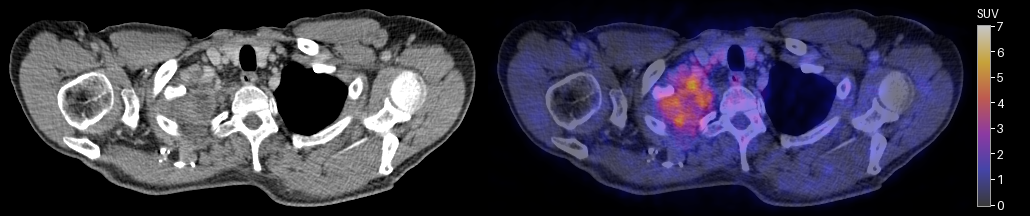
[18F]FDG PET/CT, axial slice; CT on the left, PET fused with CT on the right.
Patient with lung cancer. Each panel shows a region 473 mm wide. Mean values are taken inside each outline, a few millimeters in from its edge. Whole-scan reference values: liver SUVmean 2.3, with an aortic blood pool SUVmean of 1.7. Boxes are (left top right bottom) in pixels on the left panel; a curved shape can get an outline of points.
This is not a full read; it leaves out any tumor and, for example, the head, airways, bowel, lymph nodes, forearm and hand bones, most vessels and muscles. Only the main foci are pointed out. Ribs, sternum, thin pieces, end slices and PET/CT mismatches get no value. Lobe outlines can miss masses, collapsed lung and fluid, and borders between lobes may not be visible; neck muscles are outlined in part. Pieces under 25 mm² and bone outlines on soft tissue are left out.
Lower neck and top of the chest.
Anatomy and uptake:
Left upper lobe: (275 64 345 133); SUVmean 0.5, well below the liver
Left thyroid lobe: (244 39 270 66)
Right thyroid lobe: (223 39 243 64)
Left deep back muscles: (262 136 291 166); SUVmean 0.7
Right deep back muscles: (212 133 248 163); SUVmean 1.0
Left clavicle: (297 38 319 56)
Right clavicle: (153 59 176 95); SUVmean 0.5
Left humerus: (388 71 425 114); SUVmean 0.4
Right humerus: (58 72 113 129); SUVmean 0.4
Left scapula: outline 387,97 397,109 410,116 392,127 398,146 391,170 381,173 382,138 362,122 360,115 378,112; SUVmean 1.0
Right scapula: (120 93 138 128) and (65 137 99 158); SUVmean 0.4
Vertebrae (parts of two levels): (232 87 267 115) and outline 266,110 278,129 269,132 259,142 256,148 257,170 251,140 244,132 234,130 219,136 215,131 232,116 242,114 242,124 248,130 258,130 263,120 257,113; SUVmean 1.9
Right ribs: (166 87 185 98) and (211 112 228 128) and (158 116 178 133)
Left ribs: (314 65 335 72) and (349 79 361 98) and (270 99 276 112) and outline 348,117 350,118 347,124 322,143 302,146 294,143 294,137 311,136
There is a focus of increased uptake in the chest, right of the midline, next to a right rib (peak SUV 5.6 in this picture), at (171 73 224 127).